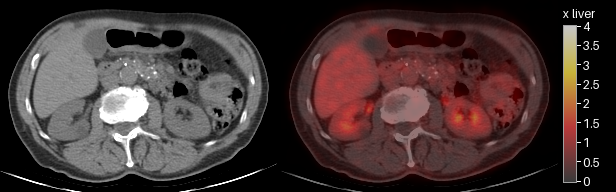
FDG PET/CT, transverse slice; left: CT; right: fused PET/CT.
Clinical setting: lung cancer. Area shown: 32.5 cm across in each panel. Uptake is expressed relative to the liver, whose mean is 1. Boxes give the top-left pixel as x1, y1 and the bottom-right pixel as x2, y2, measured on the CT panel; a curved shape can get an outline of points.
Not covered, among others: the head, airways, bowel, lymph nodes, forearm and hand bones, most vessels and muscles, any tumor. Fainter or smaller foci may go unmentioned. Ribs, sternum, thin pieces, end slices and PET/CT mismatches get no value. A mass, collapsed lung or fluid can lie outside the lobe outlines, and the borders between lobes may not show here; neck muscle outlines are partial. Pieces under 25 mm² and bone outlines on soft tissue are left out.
The slice passes through the abdomen.
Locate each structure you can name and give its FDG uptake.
Gallbladder, x1=82 y1=29 x2=106 y2=58, mean uptake 0.3 times the liver's. Left kidney, x1=164 y1=98 x2=209 y2=138, mean uptake 1.1 times the liver's. Right kidney, x1=48 y1=99 x2=89 y2=139, mean uptake 1.2 times the liver's. Liver x1=34 y1=21 x2=103 y2=117: mean uptake on this slice 1.0 times the whole liver's mean. Stomach, x1=131 y1=30 x2=187 y2=52, mean uptake 0.4 times the liver's. The aorta is at x1=121 y1=67 x2=138 y2=84, mean uptake 0.7 times the liver's. The inferior vena cava is at x1=101 y1=73 x2=118 y2=87. Left deep back muscles, x1=133 y1=140 x2=192 y2=170, mean uptake 0.3 times the liver's. Right deep back muscles, x1=66 y1=144 x2=124 y2=172, mean uptake 0.3 times the liver's. The left psoas is at x1=148 y1=100 x2=160 y2=128, mean uptake 0.3 times the liver's. Right psoas: x1=91 y1=109 x2=102 y2=136. The vertebrae (parts of two levels) are at x1=106 y1=88 x2=136 y2=96 and x1=102 y1=104 x2=143 y2=121 and outline 137,128 155,137 139,131 128,140 128,150 132,162 131,166 129,166 127,165 128,156 126,149 114,136 116,134 126,136. The right ribs are at x1=26 y1=98 x2=30 y2=112 and x1=40 y1=132 x2=48 y2=138. The left ribs are at x1=241 y1=111 x2=246 y2=121 and x1=206 y1=141 x2=215 y2=145.